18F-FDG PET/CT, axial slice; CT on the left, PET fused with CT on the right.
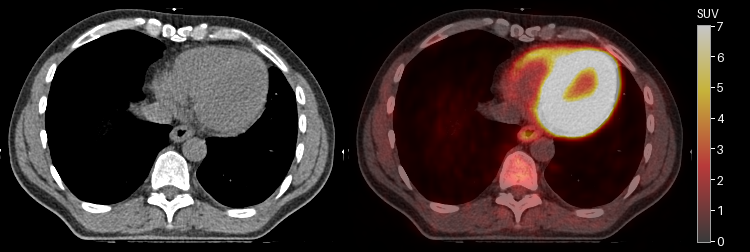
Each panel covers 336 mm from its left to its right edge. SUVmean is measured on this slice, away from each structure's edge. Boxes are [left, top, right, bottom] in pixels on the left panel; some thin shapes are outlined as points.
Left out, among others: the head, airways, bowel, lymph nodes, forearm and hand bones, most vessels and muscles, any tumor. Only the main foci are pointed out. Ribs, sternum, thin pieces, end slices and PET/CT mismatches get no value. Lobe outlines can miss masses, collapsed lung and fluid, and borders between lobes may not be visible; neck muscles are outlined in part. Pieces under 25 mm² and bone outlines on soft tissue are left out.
The slice passes through the chest.
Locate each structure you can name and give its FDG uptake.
On this slice:
- Lower lobe of the left lung: [197, 77, 296, 207]; mean SUV 0.5
- Lower lobe of the right lung: [46, 71, 171, 204]; mean SUV 0.5
- Middle lobe of the right lung: [54, 31, 164, 85]; mean SUV 0.3
- Upper lobe of the left lung: [269, 68, 295, 101]
- Heart muscle: outline 240,54 256,55 264,63 268,74 267,101 256,121 245,130 233,134 212,133 195,118 192,99 223,63; above the display maximum of SUV 7
- Right atrium: [152, 79, 182, 111]; mean SUV 1.7
- Left ventricle: [203, 60, 261, 125]; above the display maximum of SUV 7
- Right ventricle: [165, 45, 244, 99]; mean SUV 4.2
- Aorta: [182, 137, 207, 161]; mean SUV 0.9
- IVC: [143, 103, 171, 124]; mean SUV 0.8
- Left paraspinal muscles: [175, 209, 230, 228]; mean SUV 0.9
- Right paraspinal muscles: [109, 205, 164, 227]; mean SUV 0.8
- Sternum: [165, 27, 185, 40]
- Vertebra: [152, 151, 188, 189] and [147, 196, 192, 221]; mean SUV 2.4
- Right ribs: [72, 25, 102, 47] and [46, 65, 54, 81] and [40, 97, 45, 113] and [42, 131, 47, 147] and [51, 166, 64, 188] and [83, 203, 110, 211]
- Left ribs: [259, 45, 287, 70] and [297, 88, 304, 104] and [299, 115, 305, 131] and [297, 145, 302, 162] and [276, 175, 290, 198] and [227, 209, 253, 216]
There is a focus of increased uptake in the chest, near the midline, next to the lower lobe of the right lung and the aorta (SUV up to 4.2 here), at [172, 129, 188, 140].